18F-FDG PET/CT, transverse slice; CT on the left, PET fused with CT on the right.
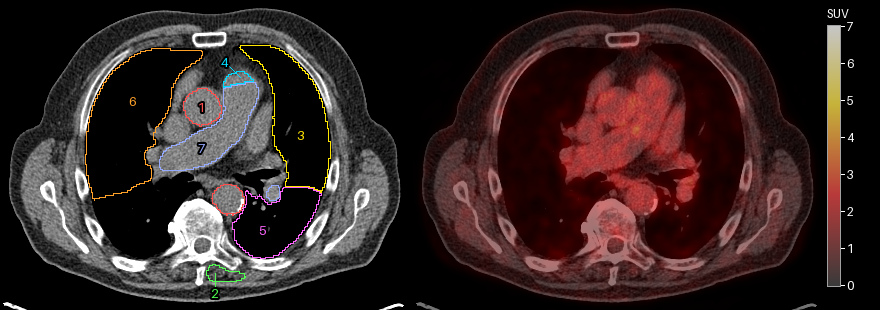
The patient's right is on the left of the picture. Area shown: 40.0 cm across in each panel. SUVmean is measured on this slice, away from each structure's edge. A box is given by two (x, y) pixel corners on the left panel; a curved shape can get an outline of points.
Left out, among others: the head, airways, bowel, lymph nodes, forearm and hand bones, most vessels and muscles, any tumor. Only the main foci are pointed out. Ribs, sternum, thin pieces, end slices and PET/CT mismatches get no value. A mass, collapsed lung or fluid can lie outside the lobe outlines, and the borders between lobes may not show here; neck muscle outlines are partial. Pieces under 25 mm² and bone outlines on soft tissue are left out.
Thoracic level.
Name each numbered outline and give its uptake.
1: aorta, mean SUV 2.1
2: left paraspinal muscles, mean SUV 0.7
3: upper lobe of the left lung, mean SUV 0.6
4: top of the right ventricular outflow tract or start of the pulmonary artery
5: lower lobe of the left lung, mean SUV 0.8
6: upper lobe of the right lung, mean SUV 0.6
7: pulmonary artery, mean SUV 2.1
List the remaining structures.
Lower lobe of the right lung: (94, 179)-(198, 258); mean SUV 0.8
Right atrium: (177, 84)-(185, 93)
Right paraspinal muscles: (156, 264)-(195, 283); mean SUV 0.7
Left scapula: outline (360, 189) (368, 191) (369, 198) (366, 205) (357, 212) (353, 226) (331, 249) (325, 252) (326, 246) (353, 223) (354, 197); mean SUV 1.0
Right scapula: outline (47, 181) (53, 184) (55, 200) (63, 212) (67, 229) (86, 246) (87, 251) (84, 251) (68, 234) (62, 225) (59, 210) (41, 194) (40, 187); mean SUV 0.9
Sternum: (192, 31)-(226, 46)
Vertebrae (parts of two levels): (192, 199)-(210, 206) and (169, 201)-(238, 269) and (196, 267)-(205, 284); mean SUV 1.4
Right ribs: outline (120, 54) (121, 60) (105, 76) (91, 102) (85, 132) (80, 135) (80, 119) (89, 90) (95, 79) and (75, 170)-(87, 200) and (86, 218)-(102, 244) and (169, 232)-(183, 252) and (114, 258)-(147, 270)
Left ribs: outline (298, 53) (321, 78) (327, 91) (330, 110) (325, 106) (314, 79) (296, 60) and (326, 161)-(338, 190) and (306, 214)-(327, 246) and (222, 236)-(231, 247) and (249, 258)-(290, 269)